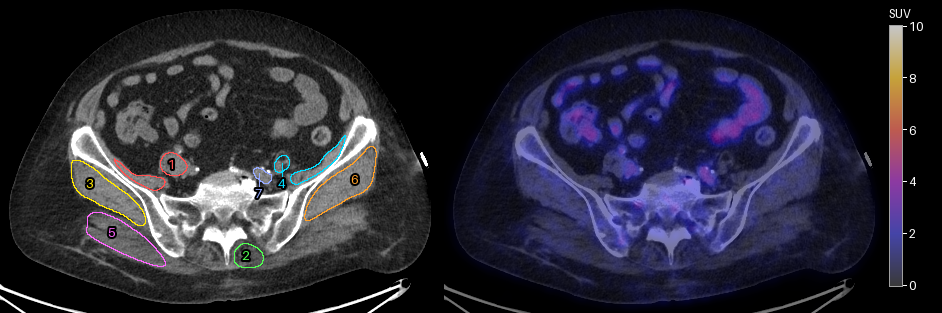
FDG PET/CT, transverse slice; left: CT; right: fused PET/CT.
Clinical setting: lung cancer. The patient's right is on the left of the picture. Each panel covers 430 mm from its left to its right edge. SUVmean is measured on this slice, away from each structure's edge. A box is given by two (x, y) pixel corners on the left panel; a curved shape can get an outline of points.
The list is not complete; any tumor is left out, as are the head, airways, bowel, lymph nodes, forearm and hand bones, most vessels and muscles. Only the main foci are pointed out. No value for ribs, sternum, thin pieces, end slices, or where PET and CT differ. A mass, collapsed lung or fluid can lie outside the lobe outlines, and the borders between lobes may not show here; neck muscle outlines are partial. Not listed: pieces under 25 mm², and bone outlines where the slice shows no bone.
Pelvis.
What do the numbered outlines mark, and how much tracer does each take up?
1: right psoas and iliacus, SUVmean 1.1
2: left deep back muscles, SUVmean 0.8
3: right gluteus medius, SUVmean 1.0
4: left psoas and iliacus, SUVmean 0.7
5: right gluteus maximus, SUVmean 0.7
6: left gluteus medius, SUVmean 0.9
7: left iliac vein
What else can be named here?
Right iliac artery: (174, 146)-(182, 153)
Right iliac vein: (183, 161)-(192, 174)
Right deep back muscles: (188, 242)-(220, 269); SUVmean 0.8
Left gluteus maximus: (277, 205)-(365, 262); SUVmean 0.7
Left ilium: outline (357, 116) (372, 121) (374, 139) (310, 191) (297, 230) (278, 249) (271, 251) (268, 244) (275, 224) (285, 212) (289, 196) (337, 158); SUVmean 1.2
Right ilium: outline (84, 126) (90, 127) (104, 154) (126, 178) (157, 198) (168, 222) (176, 228) (182, 244) (181, 255) (169, 255) (156, 242) (142, 202) (127, 186) (101, 167) (73, 153) (73, 134); SUVmean 1.4
Sacrum: (160, 180)-(287, 236) and (203, 225)-(246, 257); SUVmean 1.7